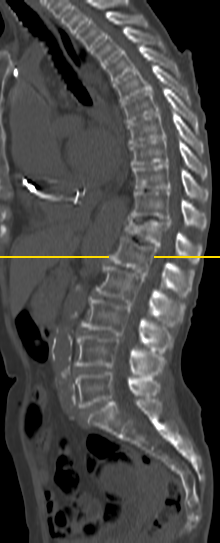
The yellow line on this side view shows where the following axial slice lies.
Level: L1.
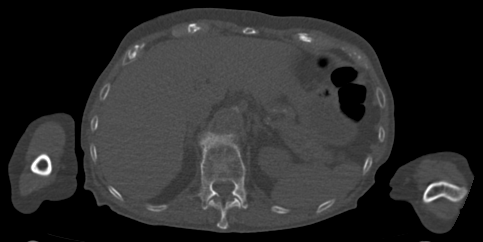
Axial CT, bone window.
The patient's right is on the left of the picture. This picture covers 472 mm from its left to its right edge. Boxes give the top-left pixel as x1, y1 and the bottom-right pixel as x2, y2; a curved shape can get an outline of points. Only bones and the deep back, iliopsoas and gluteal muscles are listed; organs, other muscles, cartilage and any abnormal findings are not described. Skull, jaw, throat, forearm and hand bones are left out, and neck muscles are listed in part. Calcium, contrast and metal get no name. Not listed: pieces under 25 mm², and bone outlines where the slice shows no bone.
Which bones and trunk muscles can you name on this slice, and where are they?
Anatomy:
Part of T12: x1=209 y1=198 x2=240 y2=228
L1: x1=195 y1=138 x2=246 y2=208
Left rib 8: x1=376 y1=87 x2=385 y2=106
Left rib 9: x1=380 y1=127 x2=383 y2=140
Left rib 10: x1=364 y1=156 x2=371 y2=172
Left rib 11: x1=316 y1=199 x2=334 y2=212
Left rib 12: x1=272 y1=205 x2=288 y2=212
Right rib 7: x1=122 y1=52 x2=131 y2=63
Right rib 8: x1=99 y1=84 x2=109 y2=98
Right rib 9: x1=92 y1=116 x2=97 y2=129
Right rib 10: x1=90 y1=144 x2=95 y2=160
Right rib 11: x1=109 y1=185 x2=121 y2=200
Right rib 12: x1=147 y1=205 x2=165 y2=211
Sternum: x1=243 y1=28 x2=255 y2=33
Left humerus: x1=422 y1=180 x2=466 y2=203
Right humerus: x1=30 y1=153 x2=51 y2=176
Left paraspinal muscles: x1=230 y1=202 x2=275 y2=224
Right paraspinal muscles: x1=170 y1=202 x2=215 y2=223